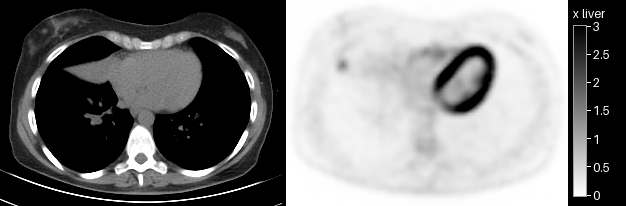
PET/CT with FDG, transverse slice; CT on the left, PET in inverted gray scale on the right.
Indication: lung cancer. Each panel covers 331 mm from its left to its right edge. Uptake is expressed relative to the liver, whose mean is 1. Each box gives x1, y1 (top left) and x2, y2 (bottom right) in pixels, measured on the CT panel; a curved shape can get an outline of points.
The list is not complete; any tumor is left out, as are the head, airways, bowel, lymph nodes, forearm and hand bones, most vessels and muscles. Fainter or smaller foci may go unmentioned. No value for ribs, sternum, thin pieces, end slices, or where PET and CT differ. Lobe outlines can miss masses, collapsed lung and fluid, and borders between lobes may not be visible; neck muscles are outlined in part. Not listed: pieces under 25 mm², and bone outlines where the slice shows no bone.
Thoracic level.
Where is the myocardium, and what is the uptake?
Outline 183,53 193,53 199,57 203,68 202,81 197,94 186,106 170,110 167,106 182,101 193,89 197,76 195,62 185,58 150,84 148,79 155,71; peak over 3 x liver, where the scale ends.
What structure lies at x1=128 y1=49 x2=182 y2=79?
Right ventricle, mean uptake 1.0 times the liver's.
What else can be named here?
Left ribs: x1=221 y1=44 x2=238 y2=58 and x1=245 y1=72 x2=253 y2=88 and x1=250 y1=103 x2=256 y2=121 and x1=229 y1=131 x2=247 y2=158 and x1=181 y1=169 x2=212 y2=176
Left upper lobe: x1=192 y1=38 x2=240 y2=93; mean uptake 0.4 times the liver's
Aorta: x1=138 y1=110 x2=154 y2=125; mean uptake 0.7 times the liver's
Left ventricle: x1=151 y1=59 x2=196 y2=105; mean uptake 1.1 times the liver's
Left deep back muscles: x1=144 y1=171 x2=180 y2=185; mean uptake 0.4 times the liver's
Right ribs: x1=47 y1=46 x2=64 y2=61 and x1=32 y1=78 x2=39 y2=97 and x1=29 y1=112 x2=36 y2=134 and x1=43 y1=148 x2=62 y2=169 and x1=81 y1=171 x2=103 y2=178
Left lower lobe: x1=154 y1=70 x2=250 y2=169; mean uptake 0.2 times the liver's
Right middle lobe: x1=46 y1=37 x2=118 y2=73; mean uptake 0.3 times the liver's
Right lower lobe: x1=36 y1=71 x2=132 y2=172; mean uptake 0.2 times the liver's
Right deep back muscles: x1=106 y1=172 x2=136 y2=185; mean uptake 0.3 times the liver's
Vertebrae (parts of two levels): x1=115 y1=128 x2=166 y2=173 and x1=138 y1=175 x2=141 y2=183; mean uptake 0.8 times the liver's
Right atrium: x1=105 y1=57 x2=146 y2=97; mean uptake 0.8 times the liver's
Left atrium: x1=128 y1=88 x2=166 y2=108; mean uptake 1.5 times the liver's
Sternum: x1=140 y1=42 x2=155 y2=48